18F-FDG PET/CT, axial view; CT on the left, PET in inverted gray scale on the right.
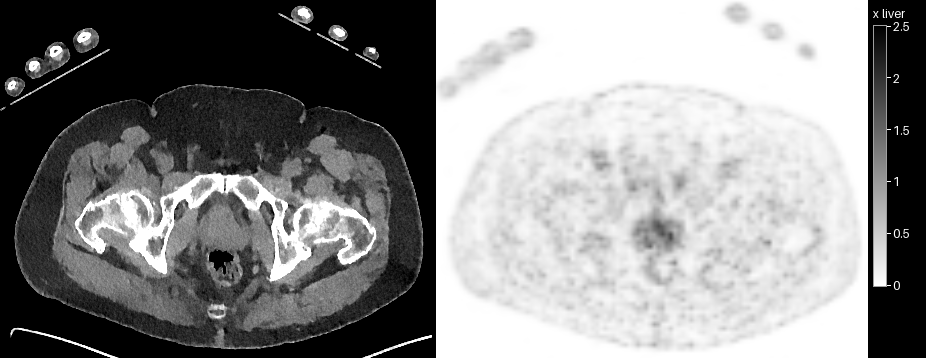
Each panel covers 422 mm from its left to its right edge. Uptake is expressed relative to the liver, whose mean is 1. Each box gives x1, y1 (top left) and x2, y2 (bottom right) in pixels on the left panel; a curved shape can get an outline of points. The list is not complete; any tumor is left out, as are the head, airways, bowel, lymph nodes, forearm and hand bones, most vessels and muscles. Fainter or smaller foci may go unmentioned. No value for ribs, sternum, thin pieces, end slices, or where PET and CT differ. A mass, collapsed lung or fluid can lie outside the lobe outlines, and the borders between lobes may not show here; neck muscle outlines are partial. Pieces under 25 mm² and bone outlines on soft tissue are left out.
Pelvic level.
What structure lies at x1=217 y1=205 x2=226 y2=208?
Bladder.
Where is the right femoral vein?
At x1=159 y1=155 x2=173 y2=170.
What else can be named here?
Left femoral vein: x1=282 y1=164 x2=295 y2=177
Left acetabulum, ischium and pubis: outline 230,174 253,176 272,196 286,202 288,205 283,214 285,232 297,233 308,243 311,255 282,278 270,281 275,261 273,208 269,202 263,201 255,210 246,207 233,193 227,193 226,179; about 0.4 x liver
Right femur: x1=74 y1=190 x2=153 y2=251; about 0.3 x liver
Left femur: x1=292 y1=200 x2=377 y2=262; about 0.3 x liver
Right iliopsoas muscle: x1=122 y1=161 x2=148 y2=185; about 0.2 x liver
Right acetabulum, ischium and pubis: outline 211,173 222,176 222,189 212,192 197,207 189,207 183,201 177,203 163,251 167,273 160,273 132,250 129,242 146,229 160,224 163,216 160,197 179,190 197,174; about 0.5 x liver
Left iliopsoas muscle: x1=308 y1=175 x2=336 y2=197; about 0.2 x liver
Left gluteus maximus: x1=240 y1=255 x2=382 y2=328; about 0.3 x liver
Coccyx or lowest sacrum: x1=209 y1=305 x2=223 y2=318
Right femoral artery: x1=152 y1=151 x2=159 y2=157
Right gluteus maximus: outline 60,241 117,271 168,289 187,306 192,319 187,323 173,322 85,287 62,267 57,256; about 0.3 x liver